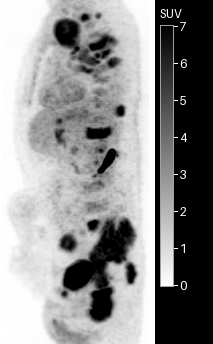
FDG PET maximum intensity projection (MIP), seen from the left side, shoulders to thighs, in inverted gray scale.
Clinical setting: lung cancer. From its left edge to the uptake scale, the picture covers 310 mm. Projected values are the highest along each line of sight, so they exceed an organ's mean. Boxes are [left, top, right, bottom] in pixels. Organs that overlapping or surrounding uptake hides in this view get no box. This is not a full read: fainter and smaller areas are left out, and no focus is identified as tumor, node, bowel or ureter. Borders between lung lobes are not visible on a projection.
| Structure | Location | Uptake |
|---|---|---|
| heart | [34, 59, 90, 113] | peak SUV 4.5 in this picture |
| kidney region | [85, 130, 118, 192] | peak SUV 5.5 in this picture |
An area of increased uptake lies at the level of the abdomen, covering [91, 148, 116, 178]; peak over SUV 7, where the scale ends. An area of increased uptake lies at the level of the pelvis, covering [87, 286, 114, 323]; peak over SUV 7, where the scale ends. Increased uptake at the level of the abdomen covers [84, 125, 114, 139] (peak over SUV 7, where the scale ends). There is a focus of increased uptake at the level of the lower chest or upper abdomen (peak over SUV 7, where the scale ends), at [112, 104, 125, 117]. Increased uptake at the level of the chest covers [66, 32, 122, 79] (peak over SUV 7, where the scale ends). An area of increased uptake lies at the level of the pelvis, covering [87, 217, 134, 288]; peak over SUV 7, where the scale ends.
Further areas of uptake project over the abdomen or pelvis at [60, 258, 95, 297]; peak over SUV 7, where the scale ends.